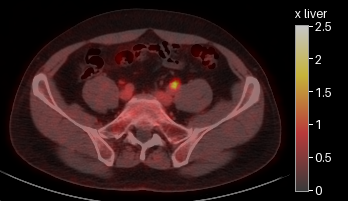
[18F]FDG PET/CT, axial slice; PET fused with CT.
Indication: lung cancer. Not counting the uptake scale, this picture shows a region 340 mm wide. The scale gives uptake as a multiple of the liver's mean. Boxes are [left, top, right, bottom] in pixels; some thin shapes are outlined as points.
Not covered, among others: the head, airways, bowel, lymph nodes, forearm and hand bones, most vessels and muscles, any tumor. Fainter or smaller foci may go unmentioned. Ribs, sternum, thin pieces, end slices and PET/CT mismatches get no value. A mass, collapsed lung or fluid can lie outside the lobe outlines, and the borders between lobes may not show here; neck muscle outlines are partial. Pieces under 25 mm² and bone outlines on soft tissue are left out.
Pelvic level.
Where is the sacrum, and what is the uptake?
Outline 133,98 155,99 172,121 191,130 190,135 175,143 157,125 131,124 127,131 139,142 145,143 154,135 161,140 161,143 147,147 143,158 140,156 142,147 138,143 130,142 126,132 117,138 102,137 99,129 113,121; about 0.6 x liver.
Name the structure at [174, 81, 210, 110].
Left psoas muscle, about 0.3 x liver.
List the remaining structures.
Left iliac bone: outline 248,77 254,78 259,85 257,100 204,133 192,148 187,162 174,166 173,153 195,129 214,124 238,105; about 0.4 x liver
Right gluteus medius: [30, 97, 93, 154]; about 0.3 x liver
Left iliac vein: [154, 91, 171, 105]
Right iliac bone: outline 39,74 45,76 56,104 81,124 94,129 109,146 114,155 111,165 99,159 91,138 83,129 34,94 32,83; about 0.4 x liver
Right psoas muscle: [84, 78, 117, 110]; about 0.3 x liver
Left iliacus muscle: outline 240,83 242,94 231,111 207,123 194,124 196,118 217,105 228,102; about 0.3 x liver
Right gluteus maximus: [57, 151, 100, 172]; about 0.2 x liver
Left paraspinal muscles: [147, 148, 168, 168]; about 0.4 x liver
Left gluteus maximus: [191, 154, 227, 172]
Right iliac artery: [125, 83, 133, 90]
Right iliac vein: [120, 89, 130, 100]
Right paraspinal muscles: [116, 145, 138, 166]; about 0.3 x liver
Left gluteus medius: [194, 103, 261, 157]; about 0.2 x liver
Left iliac artery: [166, 84, 175, 93]
Right iliacus muscle: outline 56,95 66,105 77,107 92,117 94,122 87,124 72,116 60,105